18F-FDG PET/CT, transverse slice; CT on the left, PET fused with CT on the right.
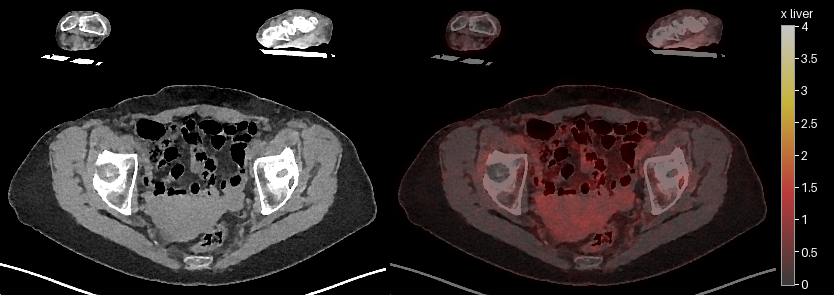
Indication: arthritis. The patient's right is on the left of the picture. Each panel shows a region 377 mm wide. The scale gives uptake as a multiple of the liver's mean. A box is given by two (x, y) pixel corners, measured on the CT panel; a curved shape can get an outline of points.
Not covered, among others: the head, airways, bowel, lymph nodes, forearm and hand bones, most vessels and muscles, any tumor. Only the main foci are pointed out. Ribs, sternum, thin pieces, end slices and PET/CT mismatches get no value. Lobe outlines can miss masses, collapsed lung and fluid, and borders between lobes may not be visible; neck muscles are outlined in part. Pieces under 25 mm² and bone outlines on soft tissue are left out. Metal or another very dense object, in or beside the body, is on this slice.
Pelvic level.
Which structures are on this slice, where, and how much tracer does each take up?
Anatomy and uptake:
Left external iliac or femoral artery: (257, 140)-(265, 147)
Right external iliac or femoral artery: (125, 136)-(133, 142)
Left external iliac or femoral vein: (248, 143)-(259, 159)
Right external iliac or femoral vein: (133, 142)-(141, 152)
Left gluteus maximus: outline (331, 186) (332, 202) (318, 221) (242, 261) (222, 264) (223, 257) (248, 237) (309, 208); mean uptake 0.2 times the liver's
Right gluteus maximus: outline (57, 188) (74, 202) (161, 246) (175, 262) (169, 267) (89, 229) (60, 204); mean uptake 0.2 times the liver's
Left gluteus medius: (300, 139)-(336, 205); mean uptake 0.2 times the liver's
Right gluteus medius: (51, 139)-(85, 202); mean uptake 0.2 times the liver's
Left gluteus minimus: outline (308, 140) (312, 140) (315, 153) (309, 182) (302, 195) (293, 204) (286, 205) (302, 173) (305, 143); mean uptake 0.3 times the liver's
Right gluteus minimus: outline (79, 146) (82, 149) (82, 162) (90, 174) (91, 184) (98, 193) (99, 199) (86, 190) (77, 173) (76, 154)
Left iliopsoas: (260, 126)-(296, 153); mean uptake 0.3 times the liver's
Right iliopsoas: (92, 125)-(132, 152); mean uptake 0.3 times the liver's
Left ilium and acetabulum: (253, 148)-(299, 215); mean uptake 0.3 times the liver's
Right ilium and acetabulum: (92, 150)-(137, 215); mean uptake 0.3 times the liver's
Coccyx or lowest sacrum: (187, 256)-(208, 267)